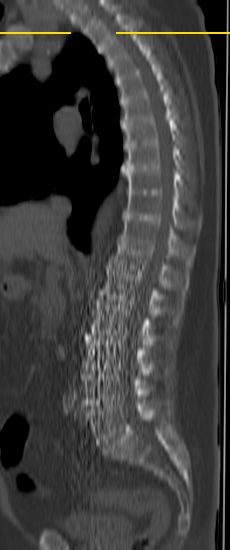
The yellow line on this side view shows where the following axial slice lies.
The line runs through the body of T2.
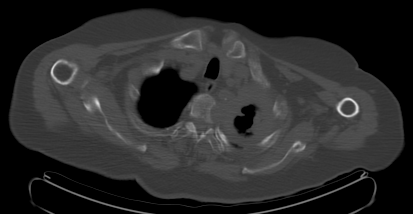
CT, axial slice, bone window.
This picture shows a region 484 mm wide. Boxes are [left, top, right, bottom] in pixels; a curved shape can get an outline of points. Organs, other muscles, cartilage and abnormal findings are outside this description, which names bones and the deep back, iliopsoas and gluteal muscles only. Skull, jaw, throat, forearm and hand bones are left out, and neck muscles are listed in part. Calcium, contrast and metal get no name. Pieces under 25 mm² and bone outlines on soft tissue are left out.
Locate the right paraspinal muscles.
At [168, 137, 190, 158].
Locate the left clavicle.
At [227, 40, 247, 57].
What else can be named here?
Left paraspinal muscles: [196, 142, 214, 163]
Left rib 1: [251, 65, 268, 87]
Right rib 2: [129, 86, 138, 99]
Right rib 1: [145, 62, 162, 74]
Right clavicle: [170, 30, 201, 49]
Right scapula: outline 92,95 97,97 110,125 130,141 145,144 145,149 128,147 123,140 113,134 97,109 89,111 86,108 84,101
Left humerus: [336, 97, 358, 117]
Left rib 3: [258, 131, 278, 149] and [215, 127, 227, 148]
Right rib 3: outline 132,116 142,124 157,130 165,130 175,124 183,123 176,132 168,135 150,135 135,126
Right humerus: [51, 59, 78, 84]
Part of T3: [201, 129, 220, 151] and [174, 122, 195, 137]
Part of T1: [197, 94, 210, 99]
Left scapula: outline 297,140 304,143 302,150 290,152 271,168 253,173 244,171 244,167 260,168 277,162
T2: [190, 99, 214, 122] and [194, 133, 201, 141]
Left rib 2: [273, 102, 282, 117]